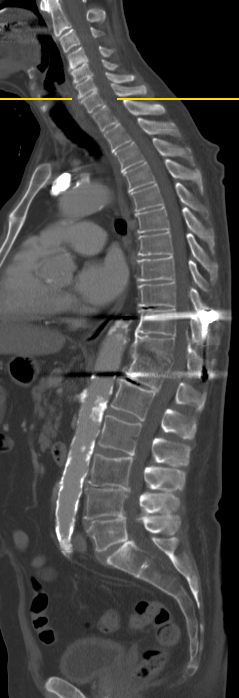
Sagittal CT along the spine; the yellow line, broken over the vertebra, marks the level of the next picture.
The slice is at C7.
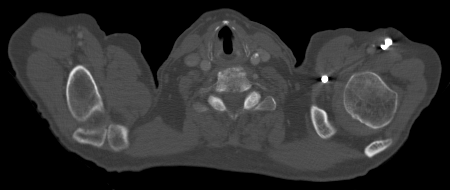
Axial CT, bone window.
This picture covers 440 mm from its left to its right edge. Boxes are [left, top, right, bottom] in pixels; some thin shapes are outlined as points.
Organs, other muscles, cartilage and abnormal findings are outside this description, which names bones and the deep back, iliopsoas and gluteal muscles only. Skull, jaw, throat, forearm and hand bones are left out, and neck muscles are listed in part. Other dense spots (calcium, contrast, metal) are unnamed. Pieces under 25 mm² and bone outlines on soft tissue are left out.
C7: [199, 71, 252, 92] and [212, 104, 224, 110]. The part of T1 is at [244, 91, 275, 109] and [193, 102, 207, 112] and [208, 96, 221, 106]. Left clavicle at [310, 103, 337, 138]. The right clavicle is at [107, 124, 130, 150]. Left humerus: [343, 71, 397, 128]. The right humerus is at [66, 64, 105, 125]. Left scapula at [365, 138, 391, 157]. The right scapula is at [73, 119, 108, 146]. The left paraspinal muscles (part) are at [241, 116, 266, 145]. The right paraspinal muscles (part) are at [199, 114, 226, 142].